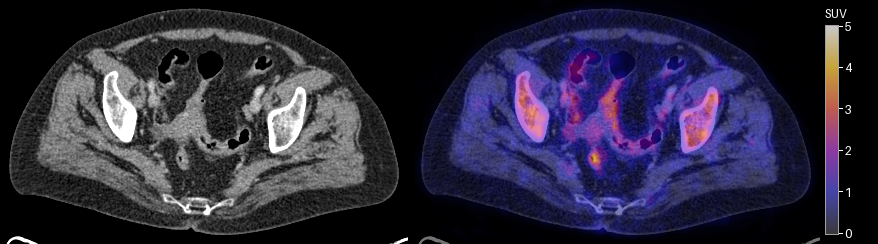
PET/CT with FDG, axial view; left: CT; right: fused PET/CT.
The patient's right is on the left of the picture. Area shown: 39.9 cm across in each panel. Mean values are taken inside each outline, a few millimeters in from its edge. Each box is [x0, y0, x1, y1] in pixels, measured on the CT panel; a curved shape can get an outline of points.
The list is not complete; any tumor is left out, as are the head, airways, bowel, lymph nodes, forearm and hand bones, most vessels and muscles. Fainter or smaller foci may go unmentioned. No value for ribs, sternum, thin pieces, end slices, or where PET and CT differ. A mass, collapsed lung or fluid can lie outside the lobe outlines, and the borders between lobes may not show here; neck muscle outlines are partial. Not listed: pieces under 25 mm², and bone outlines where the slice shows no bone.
Pelvis.
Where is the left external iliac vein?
At [250, 95, 261, 112].
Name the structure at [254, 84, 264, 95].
Left external iliac or femoral artery.
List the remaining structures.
Sacrum: outline 163,193 177,201 204,198 215,204 230,198 232,203 214,206 209,214 203,212 202,206 193,206 190,212 185,212 178,203 163,199
Right external iliac vein: [148, 92, 158, 106]
Left gluteus medius: [293, 103, 355, 162]; SUVmean 0.8
Left gluteus maximus: [242, 158, 363, 211]; SUVmean 0.5
Left iliopsoas: [262, 70, 326, 108]; SUVmean 1.0
Left gluteus minimus: outline 319,98 332,101 326,125 309,142 293,149 313,117; SUVmean 0.7
Right gluteus maximus: outline 46,130 52,130 68,143 84,147 138,176 162,201 161,208 148,208 119,189 43,162 39,150; SUVmean 0.6
Right iliopsoas: outline 97,56 110,58 135,75 144,92 139,105 134,106 126,100 115,71 97,68 94,63; SUVmean 1.0
Right gluteus medius: [50, 78, 93, 140]; SUVmean 0.8
Left ilium: [268, 87, 306, 152]; SUVmean 2.4
Right gluteus minimus: outline 82,76 89,76 92,80 93,94 112,133 110,135 97,126 80,103 79,81; SUVmean 0.7
Right external iliac artery: [147, 80, 153, 91]
Right ilium: [103, 72, 136, 142]; SUVmean 2.5